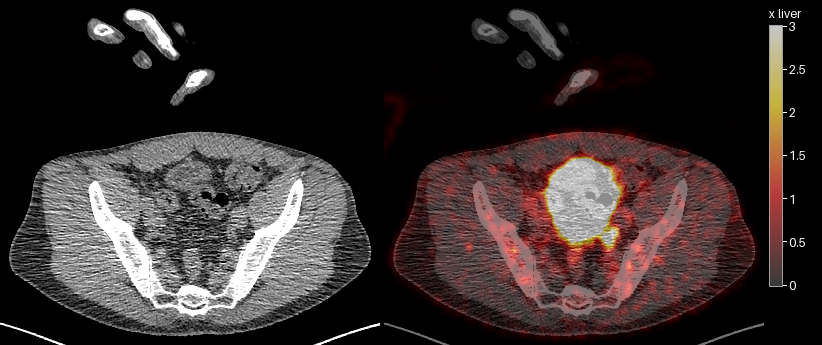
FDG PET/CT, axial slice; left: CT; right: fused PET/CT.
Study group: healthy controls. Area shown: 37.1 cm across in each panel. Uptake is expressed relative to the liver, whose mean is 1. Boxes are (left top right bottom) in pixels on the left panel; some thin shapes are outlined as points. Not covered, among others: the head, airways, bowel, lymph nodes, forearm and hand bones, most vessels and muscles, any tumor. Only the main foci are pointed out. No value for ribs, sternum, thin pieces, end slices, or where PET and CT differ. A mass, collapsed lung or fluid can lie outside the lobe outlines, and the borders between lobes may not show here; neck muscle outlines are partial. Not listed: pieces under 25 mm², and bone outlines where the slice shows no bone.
The slice passes through the pelvis.
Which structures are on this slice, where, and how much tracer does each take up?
| Structure | Location | Uptake |
|---|---|---|
| left iliac artery | (238 203 247 211) | - |
| right iliac artery | (142 194 151 207) | - |
| left iliac vein | (231 208 247 227) | - |
| right iliac vein | (145 206 161 225) | - |
| left gluteus maximus | outline 325,251 330,251 331,268 319,284 272,305 259,315 238,318 237,309 268,283 310,265 | about 0.3 x liver |
| right gluteus maximus | outline 57,251 133,289 153,309 154,318 142,321 72,290 55,270 54,254 | about 0.2 x liver |
| left gluteus medius | (279 177 342 267) | about 0.3 x liver |
| right gluteus medius | outline 48,179 64,183 77,224 117,263 116,270 55,250 46,222 43,193 | about 0.2 x liver |
| left gluteus minimus | (289 179 322 238) | about 0.3 x liver |
| right gluteus minimus | outline 75,175 84,180 91,214 107,235 108,245 95,238 78,218 72,198 | about 0.2 x liver |
| left iliopsoas muscle | (248 165 298 225) | about 0.3 x liver |
| right iliopsoas muscle | (91 162 139 221) | about 0.3 x liver |
| left iliac bone | outline 299,179 302,194 296,221 273,246 261,273 247,293 240,296 237,272 243,251 257,229 279,216 292,185 | about 0.6 x liver |
| right iliac bone | outline 92,182 97,182 110,210 131,226 131,233 144,249 150,272 148,288 138,290 114,243 95,221 89,196 | about 0.6 x liver |
| sacrum | (148 269 239 315) | about 0.3 x liver |
There is also increased uptake at (160 157 236 246) (peak above the display maximum of 3 x liver).